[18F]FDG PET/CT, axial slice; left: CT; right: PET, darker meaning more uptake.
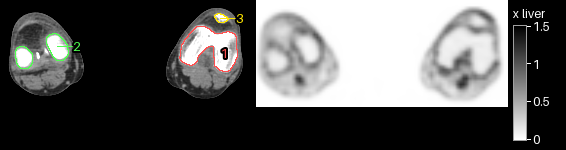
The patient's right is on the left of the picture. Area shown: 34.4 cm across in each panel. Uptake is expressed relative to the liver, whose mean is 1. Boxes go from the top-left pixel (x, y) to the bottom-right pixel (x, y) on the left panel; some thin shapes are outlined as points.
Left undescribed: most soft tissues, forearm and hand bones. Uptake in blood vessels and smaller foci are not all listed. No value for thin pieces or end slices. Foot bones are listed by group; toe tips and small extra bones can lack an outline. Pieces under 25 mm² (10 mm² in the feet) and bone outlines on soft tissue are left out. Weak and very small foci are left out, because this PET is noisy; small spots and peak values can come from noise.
At or near the knees.
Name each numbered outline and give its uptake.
1: left femur, about 0.1 x liver
2: right femur, about 0.2 x liver
3: left kneecap
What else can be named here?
Right tibia: (36, 53) to (40, 59)